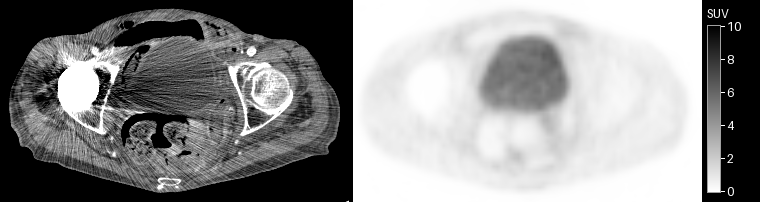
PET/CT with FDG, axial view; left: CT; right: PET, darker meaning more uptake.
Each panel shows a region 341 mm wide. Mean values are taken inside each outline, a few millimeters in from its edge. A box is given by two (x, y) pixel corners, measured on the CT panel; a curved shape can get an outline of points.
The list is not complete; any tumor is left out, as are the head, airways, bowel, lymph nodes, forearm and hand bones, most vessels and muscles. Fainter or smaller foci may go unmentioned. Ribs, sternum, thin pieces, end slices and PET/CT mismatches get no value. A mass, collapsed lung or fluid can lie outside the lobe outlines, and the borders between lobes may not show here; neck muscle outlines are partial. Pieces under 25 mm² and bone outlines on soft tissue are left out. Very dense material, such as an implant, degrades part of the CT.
Pelvic level.
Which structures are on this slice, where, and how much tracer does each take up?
Anatomy and uptake:
Left external iliac or femoral artery: (247, 45)-(255, 55)
Right external iliac or femoral artery: (92, 47)-(97, 54)
Left external iliac or femoral vein: (238, 55)-(246, 61)
Left gluteus maximus: outline (318, 121) (323, 122) (322, 134) (308, 143) (231, 171) (216, 171) (219, 165) (253, 145) (289, 135); mean SUV 0.7
Right gluteus maximus: outline (30, 119) (71, 133) (99, 155) (123, 165) (128, 174) (47, 148) (30, 131); mean SUV 0.7
Left gluteus medius: (299, 76)-(323, 124); mean SUV 0.6
Right gluteus medius: (30, 107)-(51, 120)
Left gluteus minimus: (290, 72)-(306, 115)
Left iliopsoas muscle: (255, 45)-(282, 63); mean SUV 0.6
Right iliopsoas muscle: (61, 41)-(84, 55)
Left pelvic bone around the acetabulum: (227, 61)-(291, 135); mean SUV 0.6
Right pelvic bone: (58, 53)-(118, 134); mean SUV 0.3
Coccyx or lowest sacrum: (158, 178)-(180, 188)
Left femur: (250, 66)-(292, 114); mean SUV 0.4
Right femur: (57, 61)-(99, 107); mean SUV 0.1
There is increased uptake at (129, 38)-(213, 109) (SUV up to 6.4 here).